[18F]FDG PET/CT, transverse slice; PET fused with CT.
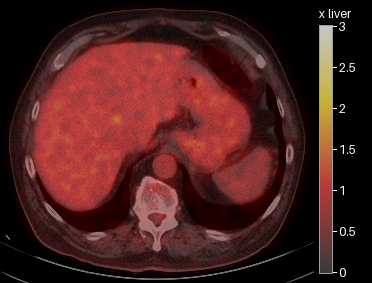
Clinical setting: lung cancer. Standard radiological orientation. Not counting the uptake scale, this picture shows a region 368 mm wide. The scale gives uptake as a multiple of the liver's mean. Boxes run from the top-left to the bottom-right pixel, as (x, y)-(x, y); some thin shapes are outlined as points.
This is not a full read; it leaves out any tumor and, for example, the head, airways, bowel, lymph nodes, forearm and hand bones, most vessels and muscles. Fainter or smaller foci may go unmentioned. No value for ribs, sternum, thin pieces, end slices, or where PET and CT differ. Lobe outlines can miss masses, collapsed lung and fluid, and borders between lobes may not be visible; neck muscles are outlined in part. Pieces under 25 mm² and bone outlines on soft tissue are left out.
Lower chest and upper abdomen.
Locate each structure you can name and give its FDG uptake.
The liver is at (34, 42)-(189, 209), mean uptake on this slice 1.0 times the whole liver's mean. The left lower lobe is at outline (268, 86) (278, 109) (284, 141) (284, 167) (278, 191) (269, 205) (252, 222) (243, 226) (215, 228) (195, 221) (182, 195) (182, 168) (187, 173) (194, 194) (204, 204) (215, 208) (249, 208) (260, 202) (275, 185) (280, 168) (281, 138) (276, 131) (275, 110) (268, 103), mean uptake 0.2 times the liver's. Right lower lobe outline (129, 172) (128, 210) (115, 226) (93, 231) (76, 227) (63, 218) (45, 199) (38, 181) (47, 195) (61, 208) (72, 213) (87, 213) (102, 208) (114, 199): mean uptake 0.3 times the liver's. The spleen is at (212, 146)-(269, 201), mean uptake 0.7 times the liver's. The stomach is at (168, 59)-(249, 169), mean uptake 1.0 times the liver's. The aorta is at (152, 155)-(176, 178), mean uptake 0.8 times the liver's. Inferior vena cava, (121, 133)-(143, 151), mean uptake 0.9 times the liver's. The left deep back muscles are at (162, 229)-(210, 255), mean uptake 0.3 times the liver's. The right deep back muscles are at (98, 230)-(151, 253), mean uptake 0.4 times the liver's. The vertebrae (parts of two levels) are at (134, 177)-(177, 226) and outline (164, 224) (176, 224) (160, 235) (160, 248) (154, 250) (155, 240) (153, 235) (147, 230) (142, 230) (141, 226) (148, 225) (157, 228), mean uptake 0.7 times the liver's. Right ribs: (32, 102)-(38, 120) and (26, 158)-(34, 178) and (45, 204)-(61, 221) and (87, 233)-(105, 240). The left ribs are at (277, 100)-(284, 116) and (286, 145)-(292, 164) and (262, 196)-(279, 219) and (205, 230)-(227, 240).